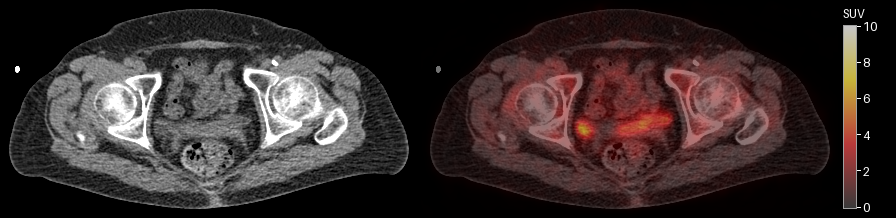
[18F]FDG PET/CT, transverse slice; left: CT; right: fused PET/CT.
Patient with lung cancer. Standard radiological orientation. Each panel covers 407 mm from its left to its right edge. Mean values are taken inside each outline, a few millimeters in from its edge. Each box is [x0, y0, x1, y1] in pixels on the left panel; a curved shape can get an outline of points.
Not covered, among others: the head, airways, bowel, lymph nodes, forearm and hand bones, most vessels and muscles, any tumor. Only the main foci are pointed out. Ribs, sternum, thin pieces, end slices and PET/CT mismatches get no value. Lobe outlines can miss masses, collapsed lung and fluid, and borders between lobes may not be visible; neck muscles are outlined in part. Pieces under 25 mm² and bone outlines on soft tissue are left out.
The slice passes through the pelvis.
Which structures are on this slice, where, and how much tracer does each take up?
Urinary bladder at [221, 113, 247, 123]. Left femoral artery at [273, 55, 281, 65]. The right external iliac or femoral artery is at [124, 58, 132, 65]. The left femoral vein is at [262, 58, 272, 68]. Right external iliac or femoral vein at [133, 60, 146, 71]. The left gluteus maximus is at outline 350,137 356,137 356,144 332,161 255,187 237,187 236,180 242,171 273,155 307,146 332,146, SUVmean 0.6. Right gluteus maximus, [60, 146, 187, 191], SUVmean 0.7. The right gluteus medius is at [50, 105, 81, 144], SUVmean 1.1. Right gluteus minimus at [74, 117, 89, 133]. The left iliopsoas is at [279, 55, 316, 74], SUVmean 1.1. Right iliopsoas [85, 58, 129, 77]: SUVmean 1.2. Left hip bone around the acetabulum, outline 244,68 278,75 267,95 270,110 301,122 300,127 266,147 262,145 267,136 264,112 257,92 244,80, SUVmean 1.9. Right hip bone around the acetabulum, [110, 72, 161, 148], SUVmean 1.8. Left femur, [273, 75, 347, 144], SUVmean 1.3. Right femur [94, 82, 136, 125] and [78, 134, 84, 142]: SUVmean 1.1.
On PET there is increased uptake at [200, 117, 231, 131] and [238, 117, 246, 122], in or next to the urinary bladder (highest among them: peak SUV 5.2 in this picture).
Further areas of uptake in the abdomen or pelvis: [156, 123, 169, 136]; peak SUV 6.6 in this picture.